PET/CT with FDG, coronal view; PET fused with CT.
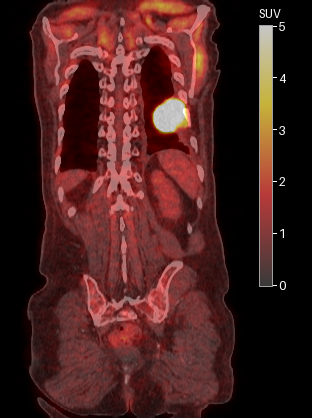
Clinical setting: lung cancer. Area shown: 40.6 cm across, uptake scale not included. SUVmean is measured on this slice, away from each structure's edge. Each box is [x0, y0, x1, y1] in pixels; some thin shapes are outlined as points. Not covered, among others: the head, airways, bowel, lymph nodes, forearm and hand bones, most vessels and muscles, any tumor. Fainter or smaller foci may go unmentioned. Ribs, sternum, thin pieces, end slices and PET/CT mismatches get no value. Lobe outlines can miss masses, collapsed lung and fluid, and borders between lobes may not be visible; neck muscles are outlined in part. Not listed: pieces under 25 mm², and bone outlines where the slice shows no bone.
The plane lies in the back part of the trunk.
| Structure | Location | Uptake |
|---|---|---|
| left kidney | [151, 171, 180, 216] | SUVmean about 1.6, above the liver |
| liver | [64, 169, 86, 188] | SUVmean about 1.3 |
| left lower lobe | [141, 51, 175, 153] and [176, 144, 187, 153] | SUVmean about 0.7, below the liver |
| right lower lobe | [61, 64, 98, 170] | SUVmean about 0.5, well below the liver |
| spleen | [158, 150, 196, 198] | SUVmean about 1.5, above the liver |
| left deep back muscles | [125, 199, 161, 295] and [122, 19, 141, 51] | SUVmean about 1.0 |
| right deep back muscles | [80, 191, 122, 299] and [99, 21, 117, 59] | SUVmean about 1.0 |
| left gluteus maximus | [147, 291, 216, 400] | SUVmean about 0.7 |
| right gluteus maximus | [54, 289, 109, 406] | SUVmean about 0.7 |
| left gluteus medius | [169, 268, 196, 305] | SUVmean about 0.9 |
| right gluteus medius | [81, 283, 84, 291] | - |
| left ilium | outline 173,261 182,262 182,265 175,270 168,281 168,286 166,287 166,314 160,321 157,321 155,309 148,299 148,294 157,286 159,277 162,275 164,268 167,267 167,264 | SUVmean about 1.4 |
| right ilium | [84, 276, 105, 320] | SUVmean about 1.4 |
| sacrum and coccyx | [97, 296, 155, 325] and [125, 373, 128, 381] and [123, 367, 127, 370] | SUVmean about 1.3 |
| left scapula | outline 198,6 207,6 208,10 204,18 202,19 199,25 195,28 194,31 191,34 191,38 194,45 195,57 194,58 193,93 192,96 189,96 188,95 188,90 190,87 192,78 192,62 194,55 194,49 190,42 189,36 185,31 180,31 179,33 171,33 170,31 166,31 166,30 167,28 170,28 171,30 188,30 193,25 197,16 | SUVmean about 1.0 |
| right scapula | outline 43,17 47,19 49,29 56,39 69,39 75,32 77,34 75,38 60,42 57,47 59,62 56,69 58,75 57,83 54,74 57,65 57,54 53,41 43,31 | SUVmean about 1.1 |
| vertebrae (parts of 16 levels) | [120, 19, 123, 25] and [118, 34, 121, 40] and [136, 37, 141, 44] and [115, 45, 123, 55] and [99, 51, 106, 57] and [111, 51, 137, 66] and [122, 66, 133, 76] and [103, 67, 116, 78] and [107, 79, 114, 91] and [124, 79, 129, 91] and [107, 97, 113, 106] and [123, 97, 128, 108] and [106, 112, 114, 126] and [123, 112, 130, 125] and [106, 127, 114, 145] and [122, 127, 131, 147] and [106, 144, 116, 160] and [122, 144, 130, 160] and [103, 161, 131, 190] and [127, 182, 131, 194] and [107, 186, 109, 196] and [138, 191, 142, 198] and [115, 195, 123, 209] and [120, 217, 123, 230] and [120, 236, 125, 252] and [122, 255, 125, 271] and [122, 272, 126, 282] | SUVmean about 1.3 |
| right ribs | [71, 47, 99, 57] and [91, 62, 103, 72] and [65, 66, 78, 78] and [99, 79, 106, 89] and [60, 84, 67, 98] and [100, 92, 106, 104] and [59, 105, 64, 119] and [100, 112, 105, 119] and [58, 127, 63, 145] and [98, 127, 104, 136] and [99, 148, 105, 155] and [55, 156, 60, 171] and [92, 176, 102, 192] and [59, 186, 62, 200] and [68, 206, 75, 215] | - |
| left ribs | [145, 36, 172, 48] and [138, 49, 149, 57] and [169, 54, 179, 66] and [134, 64, 139, 72] and [173, 73, 182, 85] and [130, 77, 136, 89] and [178, 90, 185, 102] and [129, 94, 135, 106] and [183, 109, 189, 126] and [130, 109, 136, 119] and [132, 126, 138, 136] and [190, 137, 196, 151] and [132, 148, 137, 155] and [197, 165, 202, 179] and [134, 172, 140, 181] and [197, 197, 200, 207] and [187, 223, 190, 231] | - |
An area of increased uptake lies in the chest, left of the midline, next to the left lower lobe and a left rib, covering [152, 97, 187, 132]; peak over SUV 5, where the scale ends. A focus of increased uptake lies in the chest, left of the midline, next to the left scapula, at [195, 51, 202, 72]; peak SUV 3.6 in this picture. Increased uptake in the lower neck, left of the midline covers [142, 2, 180, 12] (peak SUV 3.3 in this picture). A focus of increased uptake lies in the lower neck or upper chest, left of the midline, at [147, 19, 149, 23]; peak SUV 2.8 in this picture.